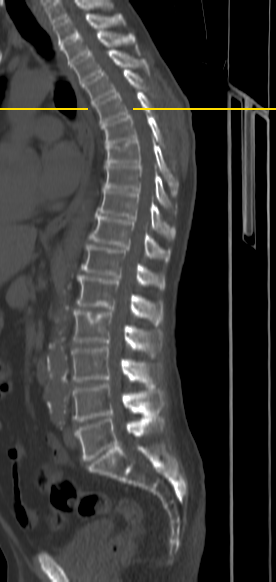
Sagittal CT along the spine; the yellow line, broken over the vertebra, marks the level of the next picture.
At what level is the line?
Level: T6.
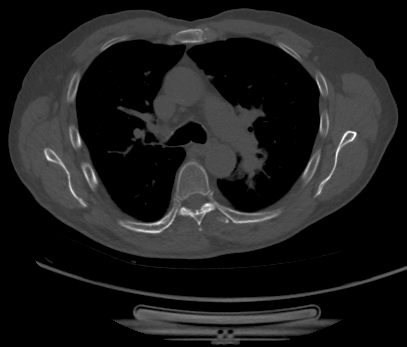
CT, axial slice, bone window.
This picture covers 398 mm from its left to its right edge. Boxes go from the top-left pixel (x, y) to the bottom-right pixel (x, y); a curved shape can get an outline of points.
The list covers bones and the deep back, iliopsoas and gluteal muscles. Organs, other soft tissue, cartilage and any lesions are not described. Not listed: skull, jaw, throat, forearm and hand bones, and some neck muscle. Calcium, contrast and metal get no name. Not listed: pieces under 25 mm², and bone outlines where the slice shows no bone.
| Structure | Location |
|---|---|
| T6 vertebra | (176, 162) to (209, 200) and (179, 204) to (213, 224) |
| left 3rd rib | (280, 44) to (301, 60) |
| left 4th rib | (316, 73) to (327, 96) |
| left 5th rib | (319, 114) to (328, 137) |
| left 6th rib | (302, 152) to (319, 185) |
| left 7th rib | outline (212, 197) (220, 205) (241, 213) (279, 212) (261, 221) (234, 222) (216, 207) |
| right 3rd rib | (100, 37) to (125, 51) |
| right 4th rib | (67, 73) to (78, 103) |
| right 5th rib | (69, 127) to (80, 150) |
| right 6th rib | (82, 164) to (97, 191) |
| right 7th rib | outline (174, 199) (178, 202) (176, 215) (170, 225) (159, 232) (136, 231) (118, 222) (157, 222) (172, 209) |
| sternum | (173, 29) to (207, 42) |
| left scapula | outline (348, 130) (354, 131) (356, 135) (353, 140) (340, 149) (331, 176) (316, 195) (320, 182) (332, 169) (338, 143) |
| right scapula | outline (45, 149) (53, 150) (62, 160) (69, 172) (72, 188) (85, 203) (85, 206) (71, 193) (63, 168) (45, 157) |
| left deep back muscles | (205, 216) to (234, 235) |
| right deep back muscles | (168, 218) to (195, 243) |